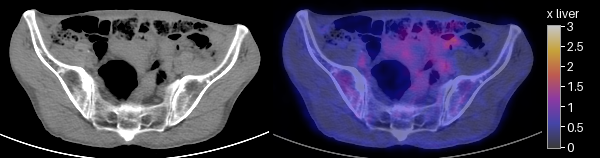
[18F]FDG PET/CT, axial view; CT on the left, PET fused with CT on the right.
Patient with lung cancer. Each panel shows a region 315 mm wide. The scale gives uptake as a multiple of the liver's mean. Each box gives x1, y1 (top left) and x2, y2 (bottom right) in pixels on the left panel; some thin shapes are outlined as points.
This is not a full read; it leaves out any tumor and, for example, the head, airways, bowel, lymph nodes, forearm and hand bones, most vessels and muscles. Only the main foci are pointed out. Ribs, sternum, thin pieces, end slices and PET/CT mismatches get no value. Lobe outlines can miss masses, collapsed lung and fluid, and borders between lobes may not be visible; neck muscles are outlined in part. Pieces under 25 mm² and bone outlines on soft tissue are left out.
Pelvic level.
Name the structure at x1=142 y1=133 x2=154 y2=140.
Left deep back muscles.
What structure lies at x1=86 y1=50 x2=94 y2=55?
Right iliac artery.
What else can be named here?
Right gluteus maximus: x1=38 y1=95 x2=95 y2=142; mean uptake 0.4 times the liver's
Left gluteus medius: outline 250,48 256,55 253,72 221,102 203,112 195,113 201,101 233,74; mean uptake 0.3 times the liver's
Sacrum: x1=90 y1=80 x2=177 y2=140; mean uptake 0.6 times the liver's
Left iliac artery: x1=171 y1=55 x2=177 y2=61
Left ilium: outline 240,25 247,32 232,66 206,88 184,118 170,124 172,101 178,89 178,81 185,76 204,75 218,67 227,56; mean uptake 0.7 times the liver's
Left gluteus maximus: x1=166 y1=109 x2=222 y2=142; mean uptake 0.3 times the liver's
Right gluteus minimus: outline 24,26 35,54 54,78 38,68 26,54 22,35
Right iliac vein: x1=89 y1=57 x2=94 y2=65
Left iliac vein: x1=172 y1=66 x2=180 y2=73
Right gluteus medius: outline 17,36 29,60 62,90 67,97 67,103 61,103 37,89 16,71 12,62 11,44; mean uptake 0.4 times the liver's
Right deep back muscles: x1=102 y1=131 x2=118 y2=140
Right iliopsoas: x1=42 y1=31 x2=90 y2=66; mean uptake 0.4 times the liver's
Left iliopsoas: x1=175 y1=47 x2=227 y2=74; mean uptake 0.3 times the liver's
Right ilium: outline 30,10 34,13 35,24 46,49 62,63 81,68 89,78 91,89 87,114 83,115 79,111 58,77 36,53 29,27 23,17; mean uptake 0.7 times the liver's
Left gluteus minimus: x1=213 y1=51 x2=242 y2=85